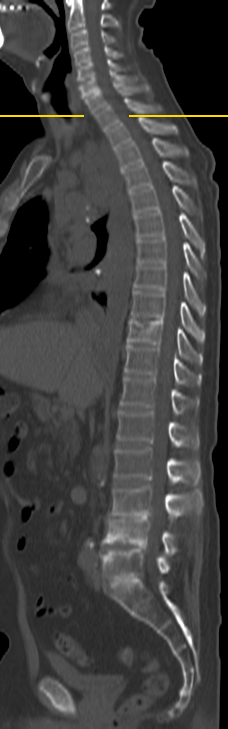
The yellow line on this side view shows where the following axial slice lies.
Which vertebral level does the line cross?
The line runs through the body of T1.
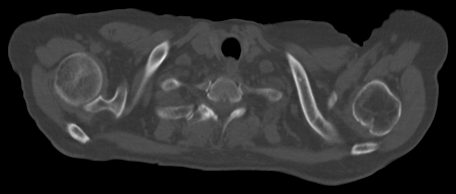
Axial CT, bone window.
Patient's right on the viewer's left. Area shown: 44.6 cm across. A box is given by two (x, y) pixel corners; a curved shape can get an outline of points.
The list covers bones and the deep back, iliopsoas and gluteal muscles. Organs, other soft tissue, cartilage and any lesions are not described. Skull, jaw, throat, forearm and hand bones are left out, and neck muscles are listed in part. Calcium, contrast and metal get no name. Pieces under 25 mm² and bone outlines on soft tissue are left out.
Structures:
- T1 vertebra: (206, 78)-(241, 102) and (223, 109)-(244, 129)
- Part of T2: (186, 104)-(213, 125)
- Left 1st rib: (240, 84)-(281, 100)
- Right 1st rib: (162, 79)-(181, 90) and (195, 82)-(207, 88)
- Right 2nd rib: (158, 105)-(192, 118)
- Left clavicle: outline (287, 52) (300, 63) (315, 105) (333, 124) (336, 139) (325, 138) (308, 122)
- Right clavicle: outline (165, 40) (169, 42) (169, 49) (133, 105) (147, 61) (154, 48)
- Left humerus: (352, 79)-(401, 135)
- Right humerus: (54, 52)-(102, 107)
- Left scapula: (351, 141)-(377, 155) and (328, 94)-(336, 107)
- Right scapula: (81, 89)-(125, 117) and (66, 123)-(88, 143)
- Left deep back muscles: (225, 121)-(254, 144)
- Right deep back muscles: (184, 121)-(212, 143)